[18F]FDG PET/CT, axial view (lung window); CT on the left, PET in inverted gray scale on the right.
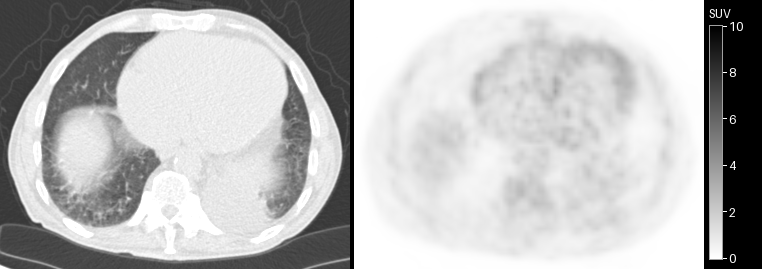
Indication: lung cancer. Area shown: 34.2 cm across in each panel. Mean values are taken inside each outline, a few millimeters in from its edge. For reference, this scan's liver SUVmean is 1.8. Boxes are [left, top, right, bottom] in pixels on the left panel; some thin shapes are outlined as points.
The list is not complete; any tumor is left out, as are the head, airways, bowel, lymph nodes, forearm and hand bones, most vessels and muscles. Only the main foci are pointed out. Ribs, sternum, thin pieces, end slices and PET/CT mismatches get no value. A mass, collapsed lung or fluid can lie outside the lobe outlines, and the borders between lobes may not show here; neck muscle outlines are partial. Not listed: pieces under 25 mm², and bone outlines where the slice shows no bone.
Chest.
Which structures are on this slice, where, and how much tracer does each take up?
Anatomy and uptake:
- Left lower lobe: [252, 140, 309, 227] and [210, 186, 223, 207]; SUVmean 0.8, below the liver
- Right lower lobe: outline 56,116 56,126 46,133 55,141 46,148 50,159 55,160 53,171 59,176 57,184 63,193 109,193 112,180 116,179 114,172 119,171 121,160 125,159 124,151 154,151 159,165 146,179 139,205 128,219 105,227 84,225 61,212 50,198 43,179 39,140 44,131 44,117; SUVmean 0.7, well below the liver
- Right middle lobe: [46, 31, 157, 118]; SUVmean 0.6, well below the liver
- Left upper lobe: [280, 63, 311, 141]; SUVmean 0.5, well below the liver
- Myocardium: outline 247,45 265,49 276,60 282,73 282,96 271,118 248,142 229,150 215,150 207,147 203,140 223,142 237,136 266,107 274,90 269,68 259,56 240,56 223,69 200,100 192,121 187,102 193,88 218,57; SUVmean 2.1, above the liver
- Right atrium: [118, 66, 185, 142]; SUVmean 1.5, below the liver
- Left ventricle: [192, 56, 273, 141]; SUVmean 1.6, similar to the liver
- Right ventricle: [143, 33, 246, 104]; SUVmean 1.8, similar to the liver
- Aorta: [173, 148, 202, 176]; SUVmean 1.6, similar to the liver
- Left deep back muscles: [177, 233, 223, 250]; SUVmean 0.6
- Right deep back muscles: [120, 228, 165, 247]; SUVmean 0.8
- Sternum: [167, 15, 195, 28]
- Vertebrae (parts of two levels): [146, 173, 197, 236] and [164, 223, 174, 252]; SUVmean 2.0
- Right ribs: [50, 60, 66, 84] and [35, 103, 45, 125] and [33, 142, 40, 164] and [36, 180, 48, 204] and [129, 203, 147, 224] and [64, 219, 92, 236]
- Left ribs: [290, 62, 306, 92] and [310, 113, 319, 136] and [309, 151, 317, 175] and [297, 190, 309, 213] and [203, 217, 219, 233] and [250, 226, 280, 242]